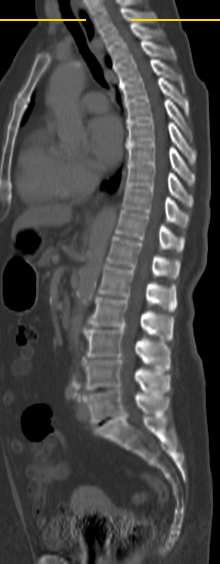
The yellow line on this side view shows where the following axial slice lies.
The slice is at T1.
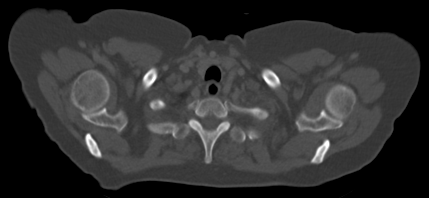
Axial CT, bone window.
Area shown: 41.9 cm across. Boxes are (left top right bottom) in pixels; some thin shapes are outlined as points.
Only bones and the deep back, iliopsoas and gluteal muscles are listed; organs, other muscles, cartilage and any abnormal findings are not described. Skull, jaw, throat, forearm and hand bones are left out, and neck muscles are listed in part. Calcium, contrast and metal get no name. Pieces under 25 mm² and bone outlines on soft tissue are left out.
Labeled structures:
- T1 vertebra: outline 226,122 230,126 217,136 211,148 210,163 206,163 205,145 200,134 191,125 200,125 211,131 and (195 97 227 116)
- Part of T2: (172 119 199 138) and (231 127 245 141)
- Left 1st rib: (231 107 267 118)
- Left 2nd rib: (244 130 257 138)
- Right 1st rib: (151 101 165 109)
- Right 2nd rib: (148 123 177 133)
- Left clavicle: (261 69 279 90)
- Right clavicle: (142 67 157 90)
- Left humerus: (323 84 355 121)
- Right humerus: (70 70 109 113)
- Left scapula: outline 322,109 344,122 325,132 330,146 323,159 314,163 312,158 322,139 317,133 300,130 296,119 303,111 315,117
- Right scapula: (81 107 126 130) and (84 133 100 157)
- Left deep back muscles: (214 137 242 163)
- Right deep back muscles: (174 134 200 158)